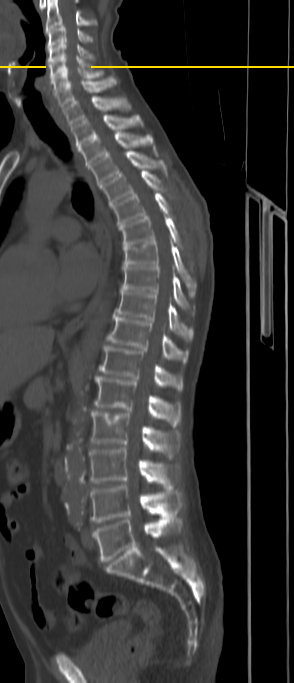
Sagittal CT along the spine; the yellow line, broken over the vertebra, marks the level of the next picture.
The line crosses the C5 vertebral body.
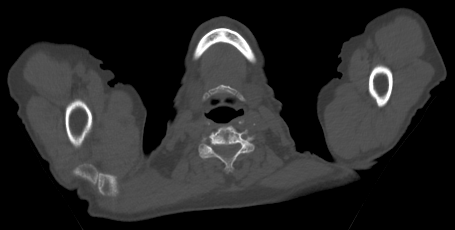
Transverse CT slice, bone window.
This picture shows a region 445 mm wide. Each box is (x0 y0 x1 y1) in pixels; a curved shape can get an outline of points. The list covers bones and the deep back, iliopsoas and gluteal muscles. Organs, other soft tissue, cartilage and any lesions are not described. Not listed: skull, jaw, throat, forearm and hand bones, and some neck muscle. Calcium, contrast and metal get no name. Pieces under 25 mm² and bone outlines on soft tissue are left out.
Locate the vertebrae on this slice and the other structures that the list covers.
| Structure | Location |
|---|---|
| C5 vertebra | outline 221,127 232,127 239,133 246,131 241,135 243,139 252,137 253,150 238,154 228,172 218,157 201,157 199,154 200,151 212,150 229,158 241,147 238,142 211,144 209,137 202,141 203,137 |
| part of C6 | (199 143 210 150) |
| right clavicle | (98 174 118 195) |
| left humerus | (369 63 392 107) |
| right humerus | (65 98 91 147) |
| right scapula | (73 165 100 184) |
| left deep back muscles (part) | (240 169 246 175) |